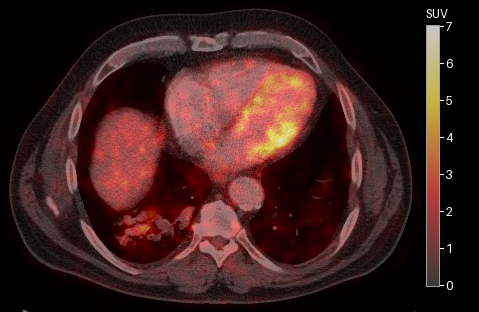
18F-FDG PET/CT, axial view; PET fused with CT.
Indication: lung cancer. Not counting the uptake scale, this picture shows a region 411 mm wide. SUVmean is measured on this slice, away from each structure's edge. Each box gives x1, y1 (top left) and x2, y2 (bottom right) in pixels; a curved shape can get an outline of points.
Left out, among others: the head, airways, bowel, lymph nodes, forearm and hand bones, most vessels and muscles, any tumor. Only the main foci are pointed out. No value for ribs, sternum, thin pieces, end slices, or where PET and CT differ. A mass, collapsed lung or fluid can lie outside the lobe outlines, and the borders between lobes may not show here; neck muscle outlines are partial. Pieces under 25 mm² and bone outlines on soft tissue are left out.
Lower chest and upper abdomen.
| Structure | Location | Uptake |
|---|---|---|
| liver | x1=91 y1=112 x2=158 y2=204 | SUVmean about 2.1 |
| left lower lobe | x1=249 y1=152 x2=347 y2=264 | SUVmean about 0.7, well below the liver |
| right lower lobe | outline 86,132 93,135 87,177 97,197 117,218 110,224 121,226 118,234 112,233 113,238 125,248 133,250 141,246 149,251 148,245 154,242 159,245 163,235 173,237 178,243 162,258 150,262 123,259 102,241 92,225 77,176 80,140 and x1=139 y1=154 x2=210 y2=220 and x1=174 y1=227 x2=186 y2=238 | SUVmean about 0.6, well below the liver |
| right middle lobe | x1=80 y1=65 x2=164 y2=134 | SUVmean about 0.4, well below the liver |
| left upper lobe | x1=294 y1=97 x2=345 y2=162 | SUVmean about 0.3, well below the liver |
| myocardium | outline 286,68 307,72 313,78 315,108 292,147 278,156 262,157 259,152 282,140 305,110 310,97 308,83 301,77 285,77 271,85 258,104 232,124 226,115 257,80 | SUVmean about 3.0, above the liver |
| left atrium | x1=208 y1=129 x2=258 y2=168 | SUVmean about 1.8, similar to the liver |
| right atrium | x1=163 y1=73 x2=223 y2=156 | SUVmean about 1.5, below the liver |
| left ventricle | x1=233 y1=78 x2=309 y2=151 | SUVmean about 3.0, above the liver |
| right ventricle | x1=192 y1=57 x2=287 y2=116 | SUVmean about 1.5, below the liver |
| aorta | x1=229 y1=177 x2=264 y2=210 | SUVmean about 1.4, below the liver |
| left deep back muscles | x1=225 y1=255 x2=270 y2=285 | SUVmean about 0.9 |
| right deep back muscles | x1=169 y1=255 x2=215 y2=285 | SUVmean about 0.8 |
| right scapula | x1=47 y1=198 x2=57 y2=213 | - |
| sternum | x1=190 y1=36 x2=223 y2=51 | - |
| vertebrae (parts of two levels) | x1=197 y1=202 x2=239 y2=238 and x1=200 y1=242 x2=212 y2=247 and x1=225 y1=242 x2=236 y2=248 and x1=200 y1=246 x2=236 y2=265 | - |
| right ribs | x1=92 y1=61 x2=115 y2=85 and x1=68 y1=105 x2=81 y2=139 and x1=66 y1=160 x2=76 y2=193 and outline 82,222 93,231 114,259 129,268 136,269 138,273 123,270 105,258 89,241 and x1=174 y1=229 x2=200 y2=261 | - |
| left ribs | x1=301 y1=51 x2=321 y2=73 and x1=339 y1=88 x2=355 y2=128 and x1=353 y1=151 x2=361 y2=188 and x1=333 y1=209 x2=358 y2=254 and outline 241,231 244,232 250,244 278,268 268,267 251,256 238,241 238,235 | - |